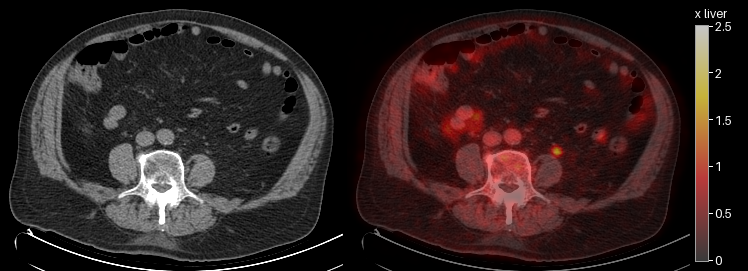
FDG PET/CT, axial slice; CT on the left, PET fused with CT on the right.
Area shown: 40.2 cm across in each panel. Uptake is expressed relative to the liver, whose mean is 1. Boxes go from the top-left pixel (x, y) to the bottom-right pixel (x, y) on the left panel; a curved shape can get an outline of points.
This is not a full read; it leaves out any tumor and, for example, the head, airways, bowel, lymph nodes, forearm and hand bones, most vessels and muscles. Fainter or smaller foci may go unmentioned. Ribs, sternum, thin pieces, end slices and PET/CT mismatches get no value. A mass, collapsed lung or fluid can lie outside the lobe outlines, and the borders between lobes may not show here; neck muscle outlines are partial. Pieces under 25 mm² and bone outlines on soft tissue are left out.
The slice passes through the abdomen.
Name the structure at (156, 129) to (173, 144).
Aorta, mean uptake 0.8 times the liver's.
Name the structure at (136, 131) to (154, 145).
Inferior vena cava, mean uptake 0.8 times the liver's.
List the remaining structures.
Right deep back muscles: (107, 199) to (156, 231); mean uptake 0.5 times the liver's
Left deep back muscles: (168, 201) to (211, 235); mean uptake 0.4 times the liver's
Left psoas: (190, 155) to (212, 186); mean uptake 0.3 times the liver's
Vertebra: outline (159, 150) (172, 152) (180, 158) (184, 186) (201, 200) (188, 195) (173, 206) (172, 201) (167, 198) (163, 203) (161, 223) (156, 196) (147, 200) (138, 194) (119, 196) (139, 183) (141, 157); mean uptake 0.8 times the liver's
Right psoas: (110, 145) to (135, 181); mean uptake 0.4 times the liver's